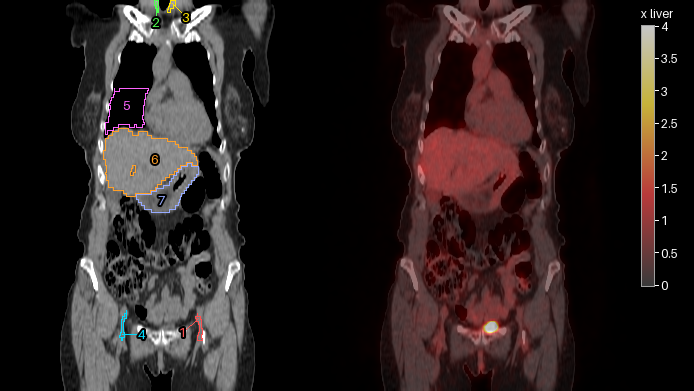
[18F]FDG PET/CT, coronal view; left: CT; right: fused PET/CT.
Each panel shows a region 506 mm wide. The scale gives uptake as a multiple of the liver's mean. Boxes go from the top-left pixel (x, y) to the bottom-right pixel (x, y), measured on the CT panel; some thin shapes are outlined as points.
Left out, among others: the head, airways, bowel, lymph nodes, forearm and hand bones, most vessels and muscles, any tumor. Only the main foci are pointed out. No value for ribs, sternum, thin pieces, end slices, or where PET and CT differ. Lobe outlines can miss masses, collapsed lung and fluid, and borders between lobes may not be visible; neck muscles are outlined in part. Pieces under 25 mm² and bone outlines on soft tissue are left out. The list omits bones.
The plane lies in the front part of the trunk.
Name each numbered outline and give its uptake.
1: left external iliac or femoral vein
2: right thyroid lobe
3: left thyroid lobe
4: right external iliac or femoral vein
5: right middle lobe, mean uptake 0.3 times the liver's
6: liver, here 0.9 times the whole liver's mean
7: stomach, mean uptake 0.7 times the liver's
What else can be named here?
Urinary bladder: (163, 325) to (174, 331)
Gallbladder: (106, 188) to (120, 199)
Left upper lobe: (174, 44) to (217, 127) and (213, 131) to (220, 146); mean uptake 0.2 times the liver's
Right upper lobe: (114, 41) to (155, 90); mean uptake 0.2 times the liver's
Myocardium: (183, 103) to (211, 143)
Right atrium: (145, 84) to (159, 124); mean uptake 0.6 times the liver's
Left ventricle: (190, 113) to (207, 140); mean uptake 0.6 times the liver's
Right ventricle: (156, 81) to (195, 143); mean uptake 0.6 times the liver's
Aorta: (152, 47) to (171, 77); mean uptake 0.8 times the liver's
Left femoral artery: (202, 328) to (207, 346)
Left external iliac or femoral artery: (197, 307) to (202, 318)
Right external iliac or femoral artery: (121, 307) to (126, 315)
Right femoral artery: (115, 335) to (117, 340)
Pulmonary artery: (169, 72) to (188, 83); mean uptake 0.7 times the liver's
Left gluteus minimus: (232, 278) to (236, 284)
Right gluteus minimus: (85, 275) to (90, 299)
Left iliopsoas: (203, 275) to (226, 337); mean uptake 0.3 times the liver's
Right iliopsoas: (97, 282) to (119, 337); mean uptake 0.4 times the liver's